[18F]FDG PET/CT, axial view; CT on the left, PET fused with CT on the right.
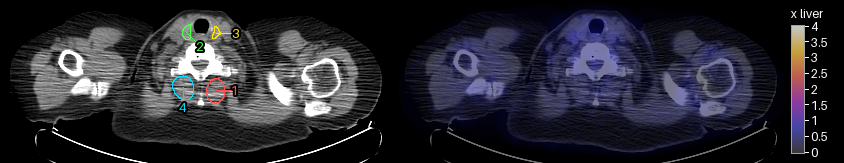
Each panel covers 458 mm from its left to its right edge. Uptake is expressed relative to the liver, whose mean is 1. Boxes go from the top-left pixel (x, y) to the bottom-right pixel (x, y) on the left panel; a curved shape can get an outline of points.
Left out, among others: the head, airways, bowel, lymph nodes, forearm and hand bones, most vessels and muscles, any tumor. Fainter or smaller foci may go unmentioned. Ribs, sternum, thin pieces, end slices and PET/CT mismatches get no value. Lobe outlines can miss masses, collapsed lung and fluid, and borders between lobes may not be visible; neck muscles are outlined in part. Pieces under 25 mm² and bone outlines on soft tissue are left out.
Lower neck.
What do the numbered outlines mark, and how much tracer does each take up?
1: left deep back muscles (part), mean uptake 0.3 times the liver's
2: right thyroid lobe
3: left thyroid lobe
4: right deep back muscles (part), mean uptake 0.3 times the liver's
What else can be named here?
Left clavicle: (271, 76) to (295, 103)
Right clavicle: (97, 83) to (106, 95)
Left humerus: (302, 58) to (339, 98); mean uptake 0.2 times the liver's
Right humerus: (59, 50) to (82, 76); mean uptake 0.3 times the liver's
Left scapula: (305, 97) to (328, 115); mean uptake 0.3 times the liver's
Right scapula: (72, 78) to (96, 94)
Vertebrae (parts of three levels): (188, 44) to (210, 49) and (172, 48) to (222, 80) and (218, 65) to (230, 76) and (171, 69) to (180, 76) and (198, 100) to (202, 104)
Left rib: (232, 69) to (236, 72)